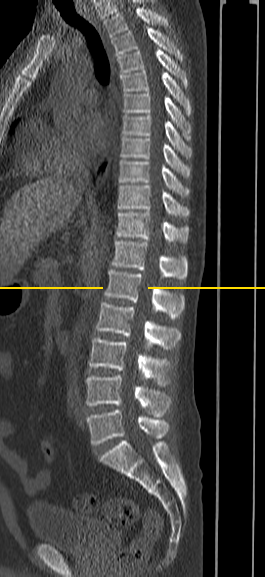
The yellow line on this side view shows where the following axial slice lies.
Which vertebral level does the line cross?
The slice is at L1.
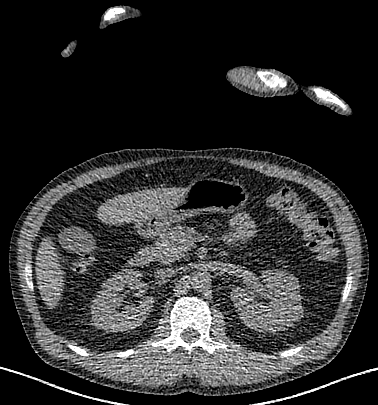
Axial CT, soft-tissue window.
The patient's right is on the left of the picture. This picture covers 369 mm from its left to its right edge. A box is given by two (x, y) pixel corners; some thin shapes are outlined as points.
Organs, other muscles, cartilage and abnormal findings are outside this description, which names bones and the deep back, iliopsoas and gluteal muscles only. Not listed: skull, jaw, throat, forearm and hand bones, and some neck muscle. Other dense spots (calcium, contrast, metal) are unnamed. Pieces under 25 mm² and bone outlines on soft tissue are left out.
L1 vertebra at (152, 298)-(225, 352). The left 10th rib is at (343, 278)-(351, 300). Left 11th rib: (282, 347)-(301, 355). The right 10th rib is at (26, 270)-(31, 287). The right 11th rib is at (69, 345)-(87, 355). Right 12th rib: (118, 350)-(133, 355). Left deep back muscles: (194, 349)-(271, 383). Right deep back muscles: (100, 350)-(185, 383). Left psoas: (214, 312)-(222, 335). Right psoas at (157, 315)-(167, 334).